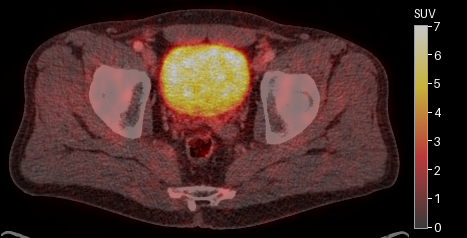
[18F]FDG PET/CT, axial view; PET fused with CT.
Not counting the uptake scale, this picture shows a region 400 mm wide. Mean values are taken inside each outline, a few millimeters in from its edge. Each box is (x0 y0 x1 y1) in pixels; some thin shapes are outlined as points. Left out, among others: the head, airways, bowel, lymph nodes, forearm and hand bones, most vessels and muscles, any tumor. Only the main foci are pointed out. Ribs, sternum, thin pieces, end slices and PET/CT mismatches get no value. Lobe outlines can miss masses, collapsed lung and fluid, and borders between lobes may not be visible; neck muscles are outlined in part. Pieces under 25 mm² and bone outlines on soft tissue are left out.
Pelvic level.
| Structure | Location | Uptake |
|---|---|---|
| urinary bladder | (160 45 248 114) | peak above SUV 7, the top of the scale |
| left external iliac or femoral artery | (265 49 274 59) | - |
| right external iliac or femoral artery | (134 42 142 50) | - |
| left external iliac or femoral vein | (252 56 267 71) | - |
| right external iliac or femoral vein | (142 48 156 64) | - |
| left gluteus maximus | (240 143 382 204) | SUVmean 0.6 |
| right gluteus maximus | (26 128 170 207) | SUVmean 0.6 |
| left gluteus medius | (316 76 376 151) | SUVmean 0.7 |
| right gluteus medius | (35 68 87 147) | SUVmean 0.8 |
| left gluteus minimus | outline 342,69 347,69 348,78 341,107 315,138 300,142 322,111 337,72 | SUVmean 1.0 |
| right gluteus minimus | outline 71,69 76,72 88,104 110,129 108,135 92,130 72,105 68,93 | SUVmean 1.0 |
| left iliopsoas | (272 43 330 71) | SUVmean 0.9 |
| right iliopsoas | (85 36 141 67) | SUVmean 0.8 |
| left ilium and acetabulum | (260 71 318 144) | SUVmean 0.8 |
| right ilium and acetabulum | (89 65 150 138) | SUVmean 0.8 |
| sacrum | (168 186 234 210) | SUVmean 0.7 |
| left femur | (290 92 309 112) | - |